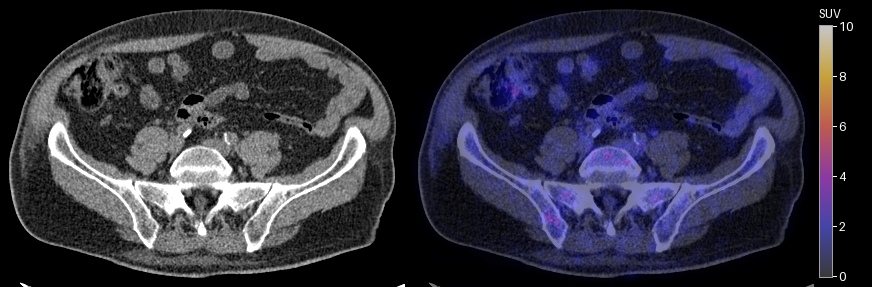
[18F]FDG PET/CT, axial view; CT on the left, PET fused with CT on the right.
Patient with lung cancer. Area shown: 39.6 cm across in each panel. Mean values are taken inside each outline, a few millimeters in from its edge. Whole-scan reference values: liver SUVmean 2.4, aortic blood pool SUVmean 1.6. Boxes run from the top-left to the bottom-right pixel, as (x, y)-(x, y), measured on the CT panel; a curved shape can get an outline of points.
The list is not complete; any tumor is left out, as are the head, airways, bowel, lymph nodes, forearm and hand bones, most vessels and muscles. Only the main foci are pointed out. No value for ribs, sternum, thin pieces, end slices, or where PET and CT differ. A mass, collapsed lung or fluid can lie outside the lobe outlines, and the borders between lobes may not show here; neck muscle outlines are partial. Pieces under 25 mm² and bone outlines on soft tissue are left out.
Pelvis.
Left iliac artery: (223, 133)-(238, 144). Right iliac artery at (176, 123)-(190, 136). The left iliac vein is at (203, 139)-(232, 156). Right iliac vein at (167, 136)-(182, 153). Left deep back muscles, (210, 217)-(241, 252), SUVmean 1.1. Right deep back muscles, (159, 216)-(195, 252), SUVmean 0.9. Left gluteus maximus: (270, 228)-(298, 242). Right gluteus maximus: (116, 230)-(133, 239). Left gluteus medius, outline (357, 162) (363, 162) (363, 181) (352, 198) (292, 226) (277, 226) (280, 214) (291, 203) (332, 185) (349, 173), SUVmean 0.7. Right gluteus medius outline (51, 160) (58, 160) (115, 197) (129, 213) (129, 221) (125, 224) (114, 221) (66, 192) (53, 178): SUVmean 0.7. The left psoas is at (237, 133)-(278, 172), SUVmean 0.8. Left iliacus outline (339, 139) (338, 155) (324, 172) (306, 181) (282, 182) (277, 179) (282, 174) (296, 173) (324, 156): SUVmean 0.6. The right psoas is at (130, 128)-(167, 169), SUVmean 0.9. The right iliacus is at outline (88, 157) (116, 166) (127, 175) (114, 176) (103, 172). Left ilium outline (353, 125) (364, 139) (364, 150) (355, 164) (332, 181) (290, 199) (273, 217) (269, 232) (258, 249) (250, 252) (243, 228) (274, 183) (299, 185) (324, 173) (336, 161) (348, 128): SUVmean 1.6. The right ilium is at outline (57, 120) (64, 123) (70, 144) (85, 162) (105, 176) (132, 180) (136, 193) (158, 225) (152, 247) (140, 239) (134, 230) (130, 211) (115, 193) (53, 155) (48, 137), SUVmean 1.7. The sacrum is at (134, 179)-(270, 222) and (196, 220)-(204, 232), SUVmean 1.7. The vertebra is at (170, 146)-(230, 175), SUVmean 2.2.